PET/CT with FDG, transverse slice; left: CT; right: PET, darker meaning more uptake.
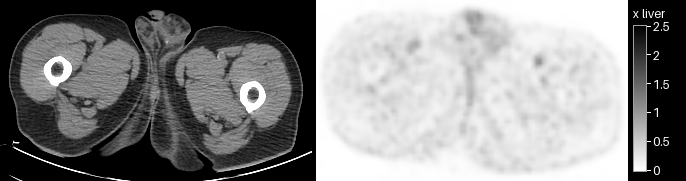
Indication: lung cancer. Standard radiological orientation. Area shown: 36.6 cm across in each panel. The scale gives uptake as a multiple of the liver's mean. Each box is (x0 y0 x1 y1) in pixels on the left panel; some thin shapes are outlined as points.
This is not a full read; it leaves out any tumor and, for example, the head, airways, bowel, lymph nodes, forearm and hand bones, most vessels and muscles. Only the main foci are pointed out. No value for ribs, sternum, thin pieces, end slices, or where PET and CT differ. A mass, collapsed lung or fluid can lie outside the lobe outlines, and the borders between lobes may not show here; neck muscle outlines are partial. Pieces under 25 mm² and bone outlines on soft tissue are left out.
Level of the upper thighs, below the pelvic bones.
Structures:
Left gluteus maximus: (210 127 247 151); mean uptake 0.3 times the liver's
Right gluteus maximus: (58 101 92 135); mean uptake 0.3 times the liver's
Left femur: (240 81 265 111); mean uptake 0.2 times the liver's
Right femur: (44 56 71 85); mean uptake 0.2 times the liver's